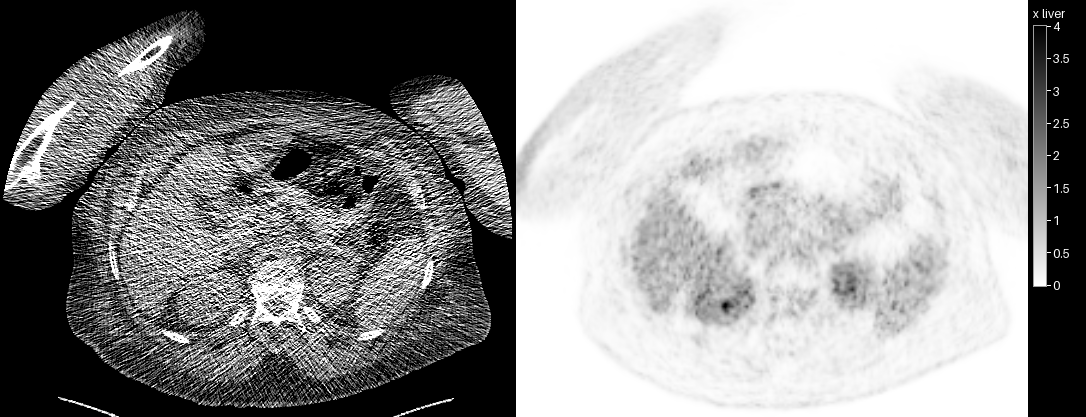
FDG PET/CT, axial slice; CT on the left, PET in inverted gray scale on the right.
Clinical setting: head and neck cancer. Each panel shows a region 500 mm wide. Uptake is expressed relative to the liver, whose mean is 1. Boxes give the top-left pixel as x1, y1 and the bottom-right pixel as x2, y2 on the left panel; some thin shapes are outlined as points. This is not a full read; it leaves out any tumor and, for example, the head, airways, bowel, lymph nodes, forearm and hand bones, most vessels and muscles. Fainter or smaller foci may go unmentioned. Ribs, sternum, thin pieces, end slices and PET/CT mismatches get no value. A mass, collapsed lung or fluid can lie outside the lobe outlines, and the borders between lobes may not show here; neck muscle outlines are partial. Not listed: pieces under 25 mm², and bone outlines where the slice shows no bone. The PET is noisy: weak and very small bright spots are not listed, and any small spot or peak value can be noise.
The slice passes through the abdomen.
Left adrenal: x1=302 y1=240 x2=320 y2=253. Right adrenal: x1=227 y1=257 x2=237 y2=261. The left kidney is at x1=310 y1=259 x2=350 y2=305, about 1.8 x liver. Right kidney x1=176 y1=273 x2=238 y2=327: about 1.6 x liver. Liver x1=120 y1=131 x2=292 y2=319: here 0.8 times the whole liver's mean. Pancreas outline 287,185 300,188 309,196 312,207 320,214 318,221 324,235 333,245 349,247 358,253 357,269 351,270 343,258 322,250 310,236 297,209 276,203 276,188: about 0.7 x liver. Spleen x1=353 y1=234 x2=423 y2=328: about 1.0 x liver. Stomach with its contents x1=262 y1=147 x2=315 y2=187: about 0.1 x liver. The aorta is at x1=270 y1=237 x2=298 y2=261, about 1.0 x liver. IVC x1=227 y1=230 x2=255 y2=258: about 1.0 x liver. Portal or splenic vein, x1=226 y1=208 x2=255 y2=224 and x1=295 y1=211 x2=300 y2=221, about 1.1 x liver. Left paraspinal muscles x1=283 y1=329 x2=352 y2=373: about 0.2 x liver. Right paraspinal muscles, x1=192 y1=329 x2=268 y2=376, about 0.2 x liver. Vertebra, x1=251 y1=281 x2=302 y2=327, about 0.7 x liver. Right ribs: x1=109 y1=251 x2=118 y2=278 and x1=230 y1=311 x2=246 y2=324 and x1=164 y1=332 x2=188 y2=342. Left ribs: x1=420 y1=196 x2=425 y2=208 and x1=422 y1=262 x2=432 y2=288 and x1=303 y1=307 x2=319 y2=321 and x1=359 y1=331 x2=380 y2=339.
On PET there is increased uptake at x1=318 y1=273 x2=339 y2=294, in or next to the left kidney (up to 3.3 x liver). Increased uptake in or close to the right kidney lies at x1=180 y1=288 x2=193 y2=304, x1=205 y1=300 x2=218 y2=313 and x1=227 y1=290 x2=231 y2=294; brightest of these: peak above the display maximum of 4 x liver.